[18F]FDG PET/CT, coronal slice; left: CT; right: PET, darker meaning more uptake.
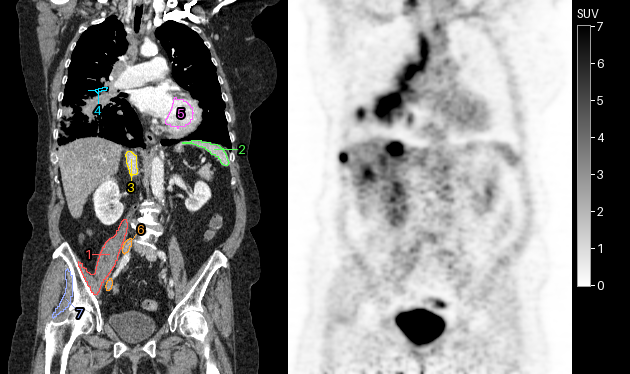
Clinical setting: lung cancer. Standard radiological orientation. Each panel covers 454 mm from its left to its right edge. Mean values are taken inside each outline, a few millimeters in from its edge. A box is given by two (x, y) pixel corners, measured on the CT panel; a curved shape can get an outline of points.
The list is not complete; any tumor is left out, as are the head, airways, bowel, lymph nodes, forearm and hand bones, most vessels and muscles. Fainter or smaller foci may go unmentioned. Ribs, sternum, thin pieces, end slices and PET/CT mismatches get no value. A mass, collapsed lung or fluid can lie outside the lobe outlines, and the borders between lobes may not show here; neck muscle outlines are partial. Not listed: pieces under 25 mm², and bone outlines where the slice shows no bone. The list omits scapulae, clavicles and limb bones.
The plane lies in the middle of the trunk.
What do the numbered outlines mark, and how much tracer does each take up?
1: right iliopsoas, SUVmean 1.8
2: spleen, SUVmean 2.8
3: inferior vena cava
4: right middle lobe
5: left ventricle, SUVmean 3.1
6: right iliac or femoral vein
7: right gluteus minimus, SUVmean 1.2
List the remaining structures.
Left kidney: (185, 181)-(210, 211); SUVmean 3.1
Right kidney: (93, 178)-(122, 224); SUVmean 4.2
Liver: (59, 137)-(118, 218) and (115, 144)-(120, 151) and (115, 154)-(120, 158) and (100, 159)-(103, 161); SUVmean 2.7
Left lower lobe: (180, 89)-(230, 149) and (161, 139)-(178, 143); SUVmean 0.4
Right lower lobe: (98, 97)-(145, 147) and (62, 91)-(96, 139) and (57, 137)-(67, 143); SUVmean 1.0 outside the focus
Left upper lobe: (155, 19)-(219, 96); SUVmean 0.5
Right upper lobe: (64, 16)-(127, 92); SUVmean 0.5
Pancreas: (198, 164)-(212, 179); SUVmean 1.9
Stomach: (175, 146)-(181, 151)
Myocardium: outline (177, 92) (184, 92) (192, 96) (202, 109) (202, 118) (196, 128) (180, 136) (172, 135) (163, 129) (163, 124) (177, 129) (185, 127) (193, 119) (193, 107) (183, 98) (177, 98) (175, 96); SUVmean 1.9
Left atrium: (132, 86)-(172, 120); SUVmean 2.6
Aorta: (151, 155)-(164, 201) and (140, 42)-(156, 55); SUVmean 3.1 away from the focus
Left iliac or femoral artery: (157, 250)-(165, 260) and (169, 278)-(173, 286)
Right iliac or femoral artery: outline (126, 253) (129, 254) (128, 261) (118, 271) (117, 275) (112, 277) (122, 257)
Left iliac or femoral vein: (144, 249)-(155, 261) and (167, 287)-(173, 298)
Pulmonary artery: (116, 56)-(166, 87); SUVmean 2.7
Left gluteus medius: (216, 267)-(229, 317); SUVmean 1.2
Right gluteus medius: (38, 259)-(65, 322); SUVmean 1.2
Left gluteus minimus: (204, 276)-(218, 320); SUVmean 1.1
Left iliopsoas: outline (171, 238) (178, 247) (186, 280) (189, 280) (202, 263) (209, 259) (201, 274) (178, 301) (175, 299) (175, 289) (168, 255) (168, 243) and (197, 344)-(204, 354); SUVmean 1.4
Left hip bone: outline (215, 249) (223, 254) (225, 266) (218, 267) (207, 280) (199, 302) (202, 311) (198, 313) (189, 312) (181, 319) (179, 318) (172, 331) (167, 326) (169, 315) (202, 274) and (142, 340)-(154, 356); SUVmean 1.6
Right hip bone: outline (63, 242) (66, 242) (70, 247) (82, 277) (97, 301) (101, 318) (101, 329) (99, 331) (93, 318) (91, 320) (86, 314) (69, 309) (74, 298) (73, 275) (60, 255) (53, 257) (55, 249) and (114, 342)-(126, 356); SUVmean 1.3
Vertebrae (parts of three levels): (143, 202)-(152, 203) and (138, 208)-(157, 223) and outline (132, 223) (135, 226) (148, 228) (155, 232) (161, 232) (157, 235) (149, 233) (148, 237) (143, 239) (144, 242) (154, 246) (137, 241) (141, 239) (141, 236) (137, 230) (132, 227)
Right ribs: (91, 17)-(103, 23) and (78, 26)-(86, 32) and (71, 42)-(75, 49) and (65, 59)-(70, 66) and (62, 75)-(66, 83) and (59, 92)-(62, 100) and (57, 109)-(60, 116) and (54, 129)-(56, 137) and (51, 153)-(56, 162) and (55, 175)-(58, 183)
Left ribs: (171, 17)-(187, 23) and (191, 26)-(200, 32) and (204, 41)-(209, 47) and (211, 57)-(216, 65) and (218, 76)-(221, 83) and (222, 93)-(226, 100) and (224, 112)-(229, 121) and (229, 132)-(233, 141) and (230, 153)-(233, 160) and (231, 177)-(235, 183)
On PET there is increased uptake at (199, 190)-(201, 193), in or next to the left kidney (peak SUV 4.6 in this picture). On PET there is increased uptake at (101, 181)-(115, 202), (103, 208)-(113, 224) and (113, 205)-(117, 209), in or next to the right kidney (highest among them: peak SUV 6.1 in this picture).
An area of increased uptake lies in the chest, right of the midline, next to the right lower lobe and the pulmonary artery, covering (84, 32)-(141, 123); peak above SUV 7, the top of the scale. There is a focus of increased uptake at the edge of a right rib (peak above SUV 7, the top of the scale), at (51, 152)-(59, 163). Focal uptake in the chest, right of the midline, next to the liver and the right lower lobe, at (90, 140)-(118, 171): peak above SUV 7, the top of the scale. There is a focus of increased uptake in the chest, right of the midline, next to the right lower lobe (peak above SUV 7, the top of the scale), at (68, 107)-(77, 119). There is a focus of increased uptake in the lower neck, right of the midline (peak SUV 6.7 in this picture), at (117, 0)-(129, 8). There is a focus of increased uptake in the chest, left of the midline (peak SUV 5.5 in this picture), at (146, 23)-(151, 31).
There is also increased uptake at (107, 308)-(156, 346), (72, 164)-(87, 183) and (147, 300)-(156, 306) (brightest of these: peak above SUV 7, the top of the scale).